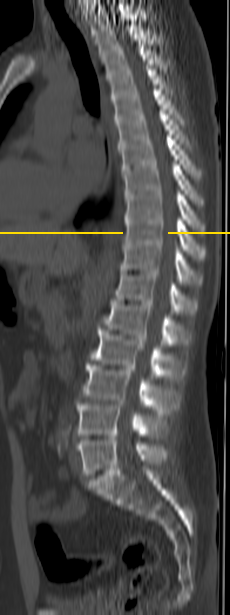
Sagittal CT along the spine; the yellow line, broken over the vertebra, marks the level of the next picture.
The line crosses the T10 vertebral body.
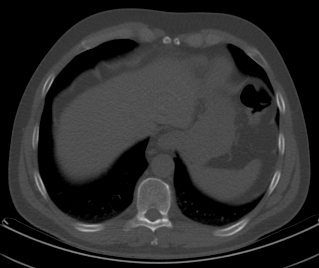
Axial CT, bone window.
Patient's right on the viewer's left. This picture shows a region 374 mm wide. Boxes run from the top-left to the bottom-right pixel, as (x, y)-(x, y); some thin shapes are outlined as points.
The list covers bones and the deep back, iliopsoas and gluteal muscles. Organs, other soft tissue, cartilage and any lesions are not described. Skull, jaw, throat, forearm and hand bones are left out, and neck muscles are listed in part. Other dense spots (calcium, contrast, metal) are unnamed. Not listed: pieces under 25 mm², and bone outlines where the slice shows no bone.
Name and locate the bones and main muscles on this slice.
[{"structure": "T10", "location": "(124, 178)-(171, 230)"}, {"structure": "left rib 6", "location": "(255, 56)-(266, 65)"}, {"structure": "left rib 7", "location": "(276, 93)-(284, 113)"}, {"structure": "left rib 8", "location": "(279, 134)-(284, 154)"}, {"structure": "left rib 9", "location": "(268, 171)-(279, 194)"}, {"structure": "left rib 10", "location": "(212, 219)-(248, 235)"}, {"structure": "right rib 7", "location": "(42, 75)-(53, 95)"}, {"structure": "right rib 8", "location": "(32, 125)-(37, 148)"}, {"structure": "right rib 9", "location": "(34, 172)-(46, 199)"}, {"structure": "right rib 10", "location": "(75, 224)-(105, 231)"}, {"structure": "left paraspinal muscles", "location": "(158, 228)-(204, 246)"}, {"structure": "right paraspinal muscles", "location": "(105, 228)-(149, 243)"}]